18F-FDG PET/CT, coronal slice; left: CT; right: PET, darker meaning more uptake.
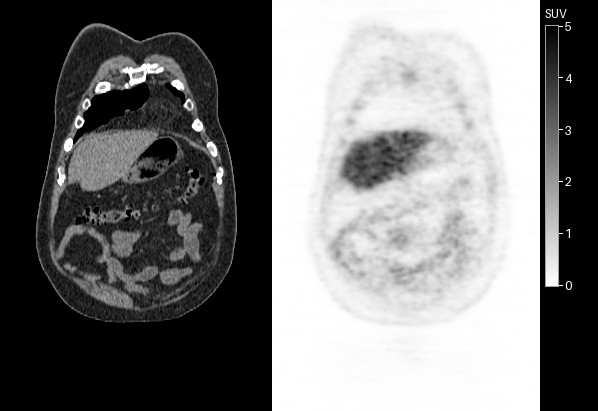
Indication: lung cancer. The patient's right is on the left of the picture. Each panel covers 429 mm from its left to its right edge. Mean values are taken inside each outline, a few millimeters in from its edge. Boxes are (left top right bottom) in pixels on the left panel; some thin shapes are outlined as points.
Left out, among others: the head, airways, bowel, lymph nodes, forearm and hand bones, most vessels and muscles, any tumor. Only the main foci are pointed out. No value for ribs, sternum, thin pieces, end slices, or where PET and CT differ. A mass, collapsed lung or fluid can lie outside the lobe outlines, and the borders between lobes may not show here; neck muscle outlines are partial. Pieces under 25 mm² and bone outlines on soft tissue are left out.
The plane lies in the front part of the trunk.
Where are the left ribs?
At (171 81 182 89) and (183 99 192 110) and (192 120 201 130) and (207 143 215 153).
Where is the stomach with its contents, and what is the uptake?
At (123 137 180 183); mean SUV 1.2.
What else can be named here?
Upper lobe of the left lung: (167 86 182 100)
Upper lobe of the right lung: (124 84 147 93) and (111 94 117 95)
Liver: (68 131 157 190); mean SUV 3.3
Right ribs: (96 83 106 93) and (83 99 89 110) and (75 116 83 128) and (64 139 72 149)
Sternum: (128 64 146 83)
Middle lobe of the right lung: outline 118,94 147,94 147,97 138,108 133,110 124,108 119,115 113,115 105,123 85,130 74,140 79,129 85,125 85,113 92,106 93,99 99,96 117,96; mean SUV 0.2